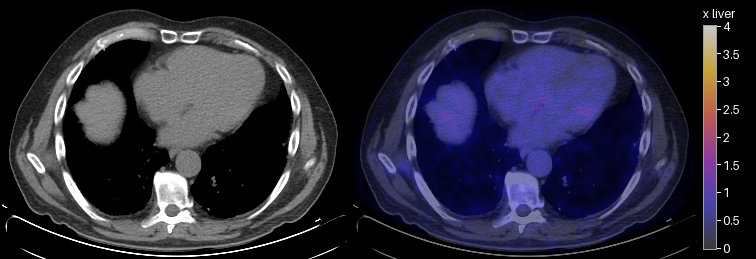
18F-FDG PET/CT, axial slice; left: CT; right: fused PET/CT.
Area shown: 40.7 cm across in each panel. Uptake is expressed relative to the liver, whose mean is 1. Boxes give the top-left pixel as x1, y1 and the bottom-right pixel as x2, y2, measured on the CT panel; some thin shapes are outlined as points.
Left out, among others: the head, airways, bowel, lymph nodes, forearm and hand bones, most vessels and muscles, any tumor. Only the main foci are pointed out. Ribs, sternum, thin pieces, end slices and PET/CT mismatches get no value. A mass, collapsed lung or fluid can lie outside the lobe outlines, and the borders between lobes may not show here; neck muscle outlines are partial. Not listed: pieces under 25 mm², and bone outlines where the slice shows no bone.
Level of the lung bases and upper abdomen.
Outlined structures:
Liver: x1=77 y1=85 x2=122 y2=139
Left lower lobe: x1=191 y1=135 x2=286 y2=217; mean uptake 0.3 times the liver's
Right lower lobe: x1=64 y1=110 x2=168 y2=216; mean uptake 0.4 times the liver's
Right middle lobe: x1=68 y1=40 x2=146 y2=113; mean uptake 0.3 times the liver's
Left upper lobe: x1=236 y1=86 x2=291 y2=146; mean uptake 0.3 times the liver's
Myocardium: outline 235,56 246,56 257,61 263,69 264,83 257,100 246,115 230,129 219,132 214,128 229,119 254,91 259,79 257,69 248,62 230,64 217,74 192,104 188,95 213,65; mean uptake 0.6 times the liver's
Left atrium: x1=162 y1=108 x2=212 y2=144; mean uptake 0.8 times the liver's
Right atrium: x1=134 y1=71 x2=185 y2=120; mean uptake 0.7 times the liver's
Left ventricle: x1=193 y1=63 x2=258 y2=127; mean uptake 0.7 times the liver's
Right ventricle: x1=159 y1=46 x2=233 y2=96; mean uptake 0.7 times the liver's
Aorta: x1=176 y1=150 x2=200 y2=176; mean uptake 0.8 times the liver's
Left deep back muscles: x1=174 y1=224 x2=216 y2=238; mean uptake 0.3 times the liver's
Right deep back muscles: x1=131 y1=223 x2=166 y2=238; mean uptake 0.3 times the liver's
Left scapula: x1=307 y1=161 x2=312 y2=166
Right scapula: x1=28 y1=154 x2=43 y2=172
Sternum: x1=160 y1=30 x2=200 y2=43
Vertebrae (parts of two levels): x1=142 y1=174 x2=194 y2=227 and x1=168 y1=224 x2=173 y2=232; mean uptake 0.8 times the liver's
Right ribs: x1=67 y1=64 x2=81 y2=83 and x1=54 y1=97 x2=64 y2=123 and x1=56 y1=136 x2=64 y2=159 and outline 67,174 89,209 104,220 91,217 78,203 64,178 64,175
Left ribs: x1=277 y1=66 x2=290 y2=82 and x1=291 y1=94 x2=299 y2=113 and x1=288 y1=132 x2=298 y2=154 and outline 286,173 288,173 287,179 273,200 259,213 249,218 262,209 268,202 278,182 and x1=189 y1=202 x2=192 y2=208